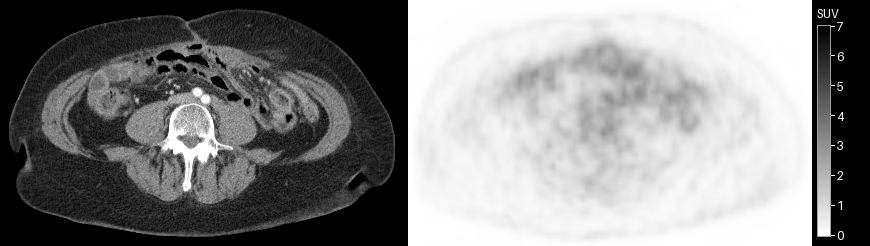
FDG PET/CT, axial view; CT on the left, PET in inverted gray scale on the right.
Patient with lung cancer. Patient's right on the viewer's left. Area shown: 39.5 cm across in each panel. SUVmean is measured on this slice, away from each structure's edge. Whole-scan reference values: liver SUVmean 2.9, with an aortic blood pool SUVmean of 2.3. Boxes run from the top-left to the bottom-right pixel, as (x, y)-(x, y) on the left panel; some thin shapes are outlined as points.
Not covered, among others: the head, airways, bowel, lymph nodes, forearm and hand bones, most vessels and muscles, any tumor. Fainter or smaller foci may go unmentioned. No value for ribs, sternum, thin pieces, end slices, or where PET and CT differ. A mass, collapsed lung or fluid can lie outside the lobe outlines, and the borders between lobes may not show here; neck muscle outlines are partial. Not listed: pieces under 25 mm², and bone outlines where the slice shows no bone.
Abdomen.
On this slice:
- Left common iliac artery: (201, 94)-(209, 103)
- Right common iliac artery: (192, 88)-(202, 96)
- Left paraspinal muscles: (195, 154)-(251, 201); mean SUV 0.9
- Right paraspinal muscles: (129, 153)-(182, 198); mean SUV 0.9
- Left psoas muscle: (218, 104)-(254, 143); mean SUV 1.2
- Right psoas muscle: (127, 102)-(165, 141); mean SUV 1.1
- Vertebra: outline (187, 104) (206, 108) (211, 116) (215, 141) (231, 149) (218, 149) (214, 155) (209, 152) (205, 160) (202, 153) (196, 153) (192, 157) (189, 187) (184, 189) (184, 154) (173, 152) (172, 147) (164, 149) (159, 144) (169, 136) (173, 111); mean SUV 2.1